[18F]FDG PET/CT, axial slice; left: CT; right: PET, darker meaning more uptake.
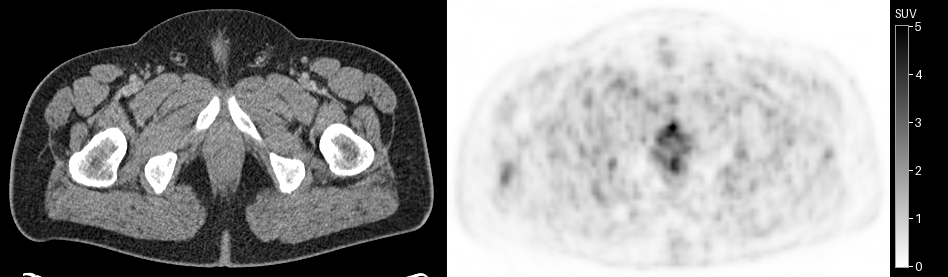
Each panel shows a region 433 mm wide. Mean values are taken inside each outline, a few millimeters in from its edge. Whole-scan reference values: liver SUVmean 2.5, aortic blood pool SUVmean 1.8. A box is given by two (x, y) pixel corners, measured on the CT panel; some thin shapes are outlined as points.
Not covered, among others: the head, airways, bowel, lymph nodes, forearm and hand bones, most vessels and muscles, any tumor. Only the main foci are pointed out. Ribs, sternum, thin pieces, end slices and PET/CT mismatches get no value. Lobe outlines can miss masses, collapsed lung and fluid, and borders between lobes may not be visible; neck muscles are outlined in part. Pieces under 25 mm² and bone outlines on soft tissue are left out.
Pelvic level.
[{"structure": "left gluteus maximus", "location": "(250, 181)-(394, 238)", "uptake": "SUVmean 0.6"}, {"structure": "right gluteus maximus", "location": "(56, 187)-(203, 238)", "uptake": "SUVmean 0.7"}, {"structure": "left iliopsoas", "location": "(321, 104)-(343, 124)", "uptake": "SUVmean 1.0"}, {"structure": "right iliopsoas", "location": "(99, 102)-(124, 124)", "uptake": "SUVmean 1.0"}, {"structure": "left ischium", "location": "(268, 152)-(304, 192)", "uptake": "SUVmean 1.1"}, {"structure": "left pubic bone", "location": "outline (231, 97) (250, 118) (264, 146) (252, 142) (234, 122) (229, 111) (228, 101)", "uptake": "SUVmean 0.9"}, {"structure": "right ischium", "location": "(145, 154)-(176, 192)", "uptake": "SUVmean 1.4"}, {"structure": "right pubic bone", "location": "(194, 97)-(218, 131)", "uptake": "SUVmean 1.3"}, {"structure": "left femur", "location": "(319, 124)-(374, 175)", "uptake": "SUVmean 0.8"}, {"structure": "right femur", "location": "(69, 128)-(126, 186)", "uptake": "SUVmean 0.8"}]
There is also increased uptake at (221, 124)-(228, 135) (peak above SUV 5, the top of the scale), outside the named organs.